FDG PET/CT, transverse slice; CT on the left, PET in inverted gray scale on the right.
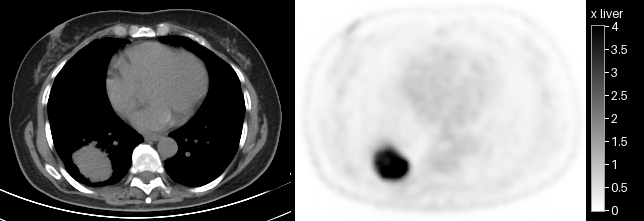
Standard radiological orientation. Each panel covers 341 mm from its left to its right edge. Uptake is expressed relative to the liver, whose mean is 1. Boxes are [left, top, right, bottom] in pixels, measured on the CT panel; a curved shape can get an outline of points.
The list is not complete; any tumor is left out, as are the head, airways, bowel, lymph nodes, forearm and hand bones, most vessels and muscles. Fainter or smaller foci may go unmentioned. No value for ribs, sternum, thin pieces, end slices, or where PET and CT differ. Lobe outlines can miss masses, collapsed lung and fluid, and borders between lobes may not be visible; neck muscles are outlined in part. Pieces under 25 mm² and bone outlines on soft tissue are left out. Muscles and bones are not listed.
Chest.
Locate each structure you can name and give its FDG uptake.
Outlined structures:
Left lower lobe: [165, 94, 244, 185]; mean uptake 0.3 times the liver's
Right lower lobe: [50, 112, 143, 187]; mean uptake 0.4 times the liver's
Right middle lobe: [48, 38, 126, 124]; mean uptake 0.2 times the liver's
Left upper lobe: outline 164,36 184,36 212,52 235,72 241,93 228,94 212,105 201,106 210,89 208,66 203,58 184,44 170,42; mean uptake 0.2 times the liver's
Myocardium: outline 182,53 189,54 202,63 207,74 207,88 194,111 186,118 178,119 177,116 198,91 200,77 196,68 190,62 182,60 164,83 150,83 173,58
Left atrium: [132, 101, 175, 132]; mean uptake 0.8 times the liver's
Right atrium: [104, 62, 138, 116]; mean uptake 0.8 times the liver's
Left ventricle: [148, 61, 199, 115]; mean uptake 0.6 times the liver's
Right ventricle: [123, 43, 179, 86]; mean uptake 0.6 times the liver's
Aorta: [158, 138, 177, 158]; mean uptake 0.8 times the liver's
Focal uptake in the right lung field, in or next to the right lower lobe, at [77, 143, 115, 182]: peak above 4 times the liver's mean, the top of the scale.